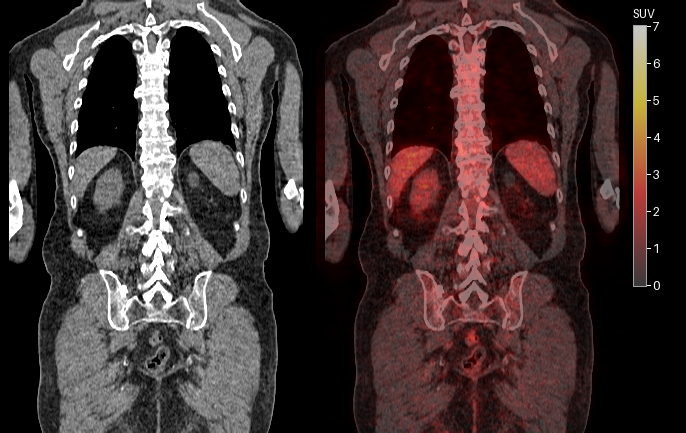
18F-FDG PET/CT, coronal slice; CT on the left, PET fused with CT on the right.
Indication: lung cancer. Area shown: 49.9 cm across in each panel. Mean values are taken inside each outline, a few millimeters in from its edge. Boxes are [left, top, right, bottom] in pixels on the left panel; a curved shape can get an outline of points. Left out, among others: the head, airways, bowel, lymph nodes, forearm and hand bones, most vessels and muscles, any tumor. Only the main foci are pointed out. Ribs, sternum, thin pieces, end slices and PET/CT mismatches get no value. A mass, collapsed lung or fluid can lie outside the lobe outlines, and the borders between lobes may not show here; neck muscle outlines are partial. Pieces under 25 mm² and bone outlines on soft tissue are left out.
The plane lies in the back part of the trunk.
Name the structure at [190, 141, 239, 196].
Spleen, SUVmean 1.9.
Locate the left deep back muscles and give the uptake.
At [169, 234, 196, 271] and [153, 0, 172, 21]; SUVmean 0.8.
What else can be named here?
Right ilium: [99, 270, 126, 329]; SUVmean 1.2
Sacrum: [124, 283, 189, 327] and [124, 285, 126, 290]; SUVmean 1.1
Right scapula: outline 96,22 98,22 96,29 91,29 79,41 78,50 68,70 66,70 63,66 66,54 70,54 76,50 78,39; SUVmean 0.8
Right gluteus maximus: [55, 307, 131, 432]; SUVmean 0.6
Right lower lobe: [76, 56, 137, 156]; SUVmean 0.5
Right humerus: [9, 178, 22, 222]; SUVmean 0.7
Vertebrae (parts of 16 levels): [146, 0, 150, 6] and [145, 13, 154, 25] and [152, 21, 170, 35] and [130, 24, 149, 36] and [143, 37, 163, 59] and [141, 60, 164, 74] and [138, 75, 163, 91] and [139, 92, 168, 108] and [140, 107, 168, 123] and [139, 124, 171, 141] and [140, 142, 174, 160] and [141, 159, 174, 179] and [143, 180, 172, 198] and [160, 197, 162, 200] and [143, 202, 150, 216] and [160, 202, 180, 230] and [127, 221, 148, 233] and [166, 221, 172, 231] and [185, 227, 189, 233] and [147, 231, 167, 256] and [141, 244, 146, 254] and [169, 246, 170, 252] and outline 157,249 160,253 163,263 159,261 158,265 155,263 152,269 149,269 148,267 146,269 149,264 154,260 155,251 and outline 158,266 170,284 164,282 161,278 155,278 146,288 139,288 139,285 142,285 154,275 and [141, 266, 143, 271]; SUVmean 1.8
Right ribs: outline 126,24 129,24 131,31 128,33 112,33 92,48 97,37 107,36 117,28 121,28 and [133, 39, 141, 50] and [136, 54, 142, 65] and [83, 58, 91, 70] and [79, 79, 85, 89] and [74, 99, 81, 108] and [71, 120, 76, 132] and [70, 142, 75, 155] and [68, 167, 72, 179] and [71, 195, 75, 207] and [77, 231, 81, 235]
Right psoas: [127, 189, 140, 222]; SUVmean 0.9
Left gluteus maximus: [186, 307, 258, 432]; SUVmean 0.6
Right kidney: [93, 169, 123, 211]; SUVmean 2.0
Left upper lobe: [171, 26, 209, 55]; SUVmean 0.4
Left gluteus medius: [207, 274, 237, 318]; SUVmean 0.7
Right deep back muscles: [126, 251, 144, 280] and [127, 4, 146, 23]; SUVmean 0.7
Left kidney: [188, 172, 198, 185]
Left ilium: [188, 270, 211, 329]; SUVmean 1.2
Right upper lobe: [88, 36, 130, 80]; SUVmean 0.5
Left humerus: [284, 178, 298, 198]; SUVmean 0.2
Left ribs: outline 172,21 199,22 200,24 203,24 208,35 201,29 197,29 191,25 172,27 and [162, 39, 169, 48] and [211, 45, 219, 55] and [163, 52, 168, 65] and [218, 66, 225, 76] and [166, 71, 168, 74] and [222, 84, 229, 95] and [229, 103, 234, 113] and [232, 124, 237, 136] and [237, 152, 243, 166] and [241, 189, 246, 201] and [235, 223, 238, 230]
Left scapula: outline 201,2 207,14 212,15 220,22 232,40 237,43 240,49 237,61 233,57 229,37 225,35 216,21 200,10 197,6; SUVmean 0.9
Left lower lobe: [169, 47, 234, 155]; SUVmean 0.5
Right gluteus medius: [77, 272, 106, 321]; SUVmean 0.6
Liver: [73, 146, 116, 198]; SUVmean 2.5